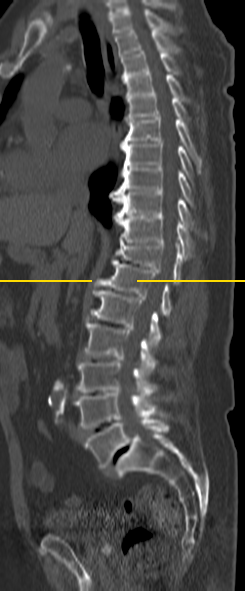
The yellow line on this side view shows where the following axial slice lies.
The line runs through the body of T12.
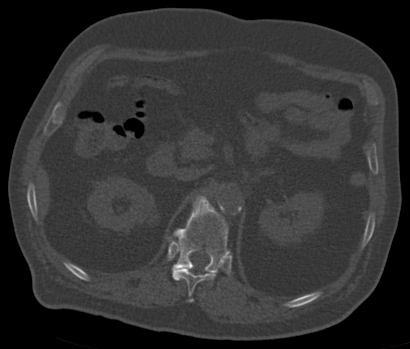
Axial CT, bone window.
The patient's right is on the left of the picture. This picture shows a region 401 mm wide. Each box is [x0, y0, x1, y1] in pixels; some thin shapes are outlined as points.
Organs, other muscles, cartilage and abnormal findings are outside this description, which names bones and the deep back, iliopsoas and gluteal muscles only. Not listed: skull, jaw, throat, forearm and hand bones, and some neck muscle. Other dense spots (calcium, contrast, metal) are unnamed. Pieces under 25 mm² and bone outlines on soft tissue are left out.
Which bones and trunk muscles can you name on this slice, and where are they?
Part of T11 at outline 183,268 188,269 194,276 211,274 213,277 201,279 196,283 191,294 193,301 187,301 189,291 186,280 174,278 175,274. T12 vertebra: [174, 196, 228, 276]. The left 9th rib is at [367, 143, 377, 173]. Left 10th rib: [363, 212, 374, 245]. The left 11th rib is at [286, 291, 322, 305]. The left 12th rib is at [223, 257, 231, 273]. Right 9th rib at [44, 102, 62, 130]. Right 10th rib: [27, 182, 36, 218]. Right 11th rib: [63, 262, 88, 279]. Right 12th rib at [166, 244, 177, 259]. Left deep back muscles at [198, 282, 265, 319]. The right deep back muscles are at [113, 271, 182, 304].